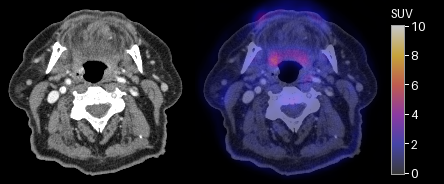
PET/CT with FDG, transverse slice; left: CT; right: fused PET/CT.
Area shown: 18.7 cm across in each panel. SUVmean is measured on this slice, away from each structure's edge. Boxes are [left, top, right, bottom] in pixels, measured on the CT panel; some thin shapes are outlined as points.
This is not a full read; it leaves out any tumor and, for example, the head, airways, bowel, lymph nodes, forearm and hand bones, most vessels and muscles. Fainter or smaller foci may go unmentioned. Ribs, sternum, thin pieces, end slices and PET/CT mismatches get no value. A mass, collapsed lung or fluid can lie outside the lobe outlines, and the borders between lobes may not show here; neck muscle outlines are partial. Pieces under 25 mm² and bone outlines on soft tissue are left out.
Level of the middle cervical spine.
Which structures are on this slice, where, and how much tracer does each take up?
Cervical vertebra: [70, 86, 124, 130]; mean SUV 1.9